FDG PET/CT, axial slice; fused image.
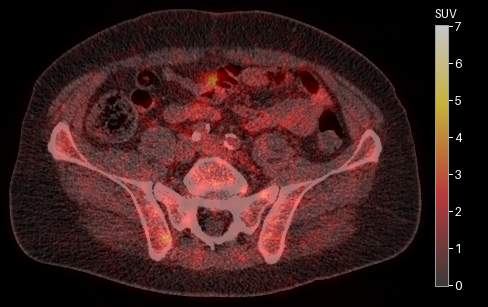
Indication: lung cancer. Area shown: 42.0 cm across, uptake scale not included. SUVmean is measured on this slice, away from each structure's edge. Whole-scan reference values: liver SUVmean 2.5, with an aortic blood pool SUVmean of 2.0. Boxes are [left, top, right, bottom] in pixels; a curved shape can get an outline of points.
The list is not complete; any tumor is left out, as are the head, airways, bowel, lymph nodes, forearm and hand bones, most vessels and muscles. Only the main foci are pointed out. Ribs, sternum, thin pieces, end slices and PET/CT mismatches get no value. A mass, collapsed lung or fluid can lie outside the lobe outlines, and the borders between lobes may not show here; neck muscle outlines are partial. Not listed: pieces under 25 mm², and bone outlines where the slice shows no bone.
Pelvis.
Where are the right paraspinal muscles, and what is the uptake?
At [172, 237, 208, 266]; mean SUV 1.4.
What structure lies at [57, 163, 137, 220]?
Right gluteus medius, mean SUV 0.9.
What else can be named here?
Left iliac bone: outline 366,129 373,130 379,137 377,159 329,174 307,189 289,220 279,259 267,262 258,250 258,240 281,187 313,180 345,163 354,154; mean SUV 1.9
Right iliac bone: outline 63,120 68,124 72,140 87,160 121,177 151,181 151,193 171,237 171,246 162,259 150,257 140,214 123,186 94,169 53,157 47,144 53,127; mean SUV 2.0
Sacrum: [154, 183, 277, 250]; mean SUV 1.7
Right gluteus maximus: [80, 211, 139, 251]; mean SUV 0.8
Right iliac vein: [175, 137, 194, 163]; mean SUV 1.4, below the liver
Left common iliac artery: [223, 134, 242, 149]; mean SUV 1.9, below the liver
Left paraspinal muscles: [220, 240, 256, 268]; mean SUV 1.4
Left gluteus maximus: [292, 211, 354, 253]; mean SUV 1.1
Left gluteus medius: [297, 164, 374, 220]; mean SUV 0.9
Vertebra: [184, 158, 246, 193]; mean SUV 2.1
Right iliac artery: [192, 123, 209, 140]; mean SUV 1.6, below the liver
Left iliac vein: [197, 135, 236, 162]; mean SUV 2.0, below the liver
Left iliopsoas muscle: [252, 134, 356, 182]; mean SUV 1.1
Right iliopsoas muscle: [78, 127, 174, 179]; mean SUV 0.8